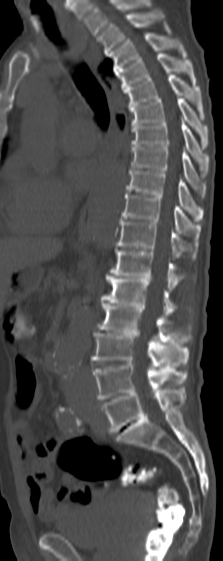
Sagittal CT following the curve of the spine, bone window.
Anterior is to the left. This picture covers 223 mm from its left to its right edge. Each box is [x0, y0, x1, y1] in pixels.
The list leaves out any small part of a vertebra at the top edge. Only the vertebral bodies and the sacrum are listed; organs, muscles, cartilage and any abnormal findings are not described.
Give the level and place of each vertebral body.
Vertebral bodies, top to bottom:
C7: [71, 0, 89, 15] (cut by the top edge)
T1: [87, 12, 106, 31]
T2: [101, 27, 122, 48]
T3: [111, 43, 136, 66]
T4: [118, 62, 147, 87]
T5: [128, 81, 155, 104]
T6: [134, 102, 163, 122]
T7: [135, 126, 167, 144]
T8: [134, 147, 166, 170]
T9: [129, 171, 164, 194]
T10: [125, 195, 160, 219]
T11: [120, 222, 155, 247]
T12: [115, 252, 153, 277]
L1: [110, 279, 147, 305]
L2: [102, 306, 141, 332]
L3: [96, 333, 133, 359]
L4: [95, 366, 133, 398]
L5: [104, 394, 141, 429]
Sacrum and coccyx: [115, 411, 208, 551]